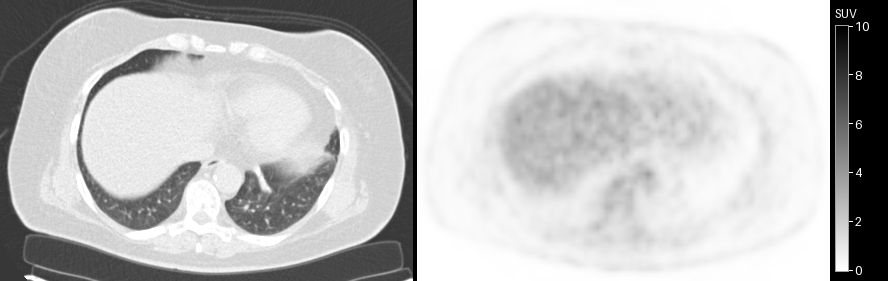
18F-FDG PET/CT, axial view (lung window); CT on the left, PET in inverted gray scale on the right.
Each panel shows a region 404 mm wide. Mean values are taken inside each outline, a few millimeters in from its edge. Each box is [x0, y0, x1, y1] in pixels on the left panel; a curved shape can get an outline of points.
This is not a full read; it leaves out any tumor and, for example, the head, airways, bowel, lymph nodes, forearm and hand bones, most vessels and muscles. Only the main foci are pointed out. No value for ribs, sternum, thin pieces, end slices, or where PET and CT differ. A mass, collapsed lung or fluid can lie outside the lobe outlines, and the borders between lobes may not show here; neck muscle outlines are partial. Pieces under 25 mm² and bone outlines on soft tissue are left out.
Lower chest and upper abdomen.
Outlined structures:
- Liver: [83, 74, 214, 193]; SUVmean 2.6
- Left lower lobe: [225, 153, 336, 235]; SUVmean 0.5, well below the liver
- Right lower lobe: outline 94,85 102,87 85,111 81,131 82,159 90,175 106,191 118,197 142,196 182,163 201,163 198,172 185,185 178,207 164,221 148,229 129,229 106,215 92,198 80,172 78,129 86,99; SUVmean 0.8, well below the liver
- Right middle lobe: outline 145,49 171,49 179,51 179,55 169,58 153,72 131,73 117,76 104,85 95,84 109,69 and [188, 54, 202, 61]
- Left upper lobe: [325, 128, 339, 155]
- Myocardium: [245, 94, 311, 156]; SUVmean 1.7, below the liver
- Left ventricle: [286, 108, 299, 121]
- Right ventricle: [220, 79, 294, 122]; SUVmean 1.8, below the liver
- Aorta: [214, 163, 242, 193]; SUVmean 2.4, similar to the liver
- Inferior vena cava: [185, 140, 213, 159]; SUVmean 2.0, below the liver
- Left deep back muscles: [203, 236, 242, 255]; SUVmean 1.2
- Right deep back muscles: [159, 233, 194, 250]; SUVmean 1.3
- Vertebrae (parts of two levels): [169, 180, 230, 241] and [197, 243, 201, 250]; SUVmean 2.2
- Right ribs: [83, 73, 101, 93] and [71, 116, 79, 142] and [77, 176, 96, 212] and [128, 224, 171, 238]
- Left ribs: [325, 89, 339, 108] and [340, 129, 347, 153] and [316, 180, 331, 212] and outline 228,228 233,228 238,233 248,234 249,236 282,238 273,244 259,244 239,238 232,234